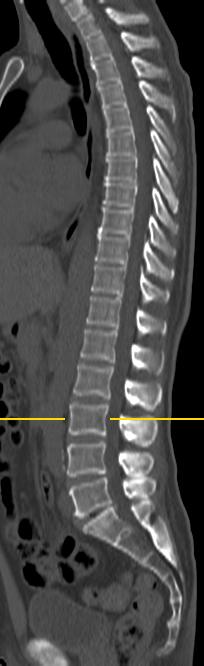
Sagittal CT along the spine; the yellow line, broken over the vertebra, marks the level of the next picture.
The line crosses the L3 vertebral body.
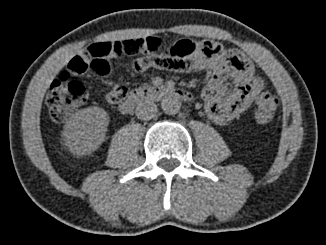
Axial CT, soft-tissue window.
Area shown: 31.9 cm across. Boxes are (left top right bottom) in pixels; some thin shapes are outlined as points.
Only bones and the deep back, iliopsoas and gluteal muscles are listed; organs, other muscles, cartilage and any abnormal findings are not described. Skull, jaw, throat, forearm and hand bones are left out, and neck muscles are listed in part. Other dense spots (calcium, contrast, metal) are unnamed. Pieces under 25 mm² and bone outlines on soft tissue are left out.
| Structure | Location |
|---|---|
| L3 vertebra | outline 161,122 185,128 191,140 192,161 217,177 217,180 212,180 200,173 186,176 173,173 169,181 168,209 164,207 167,181 163,173 154,178 136,175 121,181 146,163 144,140 147,131 |
| left deep back muscles | (173 179 243 220) |
| right deep back muscles | (93 181 163 223) |
| left psoas | (192 122 226 166) |
| right psoas | (107 124 142 167) |